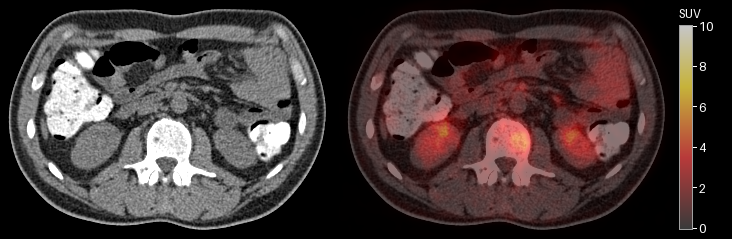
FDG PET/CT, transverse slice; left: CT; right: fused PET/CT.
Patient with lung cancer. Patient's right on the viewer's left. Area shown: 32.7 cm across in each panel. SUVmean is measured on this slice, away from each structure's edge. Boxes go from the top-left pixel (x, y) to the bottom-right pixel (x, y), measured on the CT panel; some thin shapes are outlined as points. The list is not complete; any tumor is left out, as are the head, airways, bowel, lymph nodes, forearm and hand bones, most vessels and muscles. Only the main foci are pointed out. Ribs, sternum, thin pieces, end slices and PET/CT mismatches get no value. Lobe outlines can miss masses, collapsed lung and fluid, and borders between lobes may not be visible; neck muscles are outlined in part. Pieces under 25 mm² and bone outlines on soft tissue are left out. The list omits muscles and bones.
The slice passes through the abdomen.
[{"structure": "left kidney", "location": "(214, 129) to (255, 167)", "uptake": "SUVmean about 2.9"}, {"structure": "right kidney", "location": "(71, 123) to (121, 168)", "uptake": "SUVmean about 2.8"}, {"structure": "liver", "location": "(42, 123) to (47, 136)"}, {"structure": "aorta", "location": "(169, 97) to (187, 113)", "uptake": "SUVmean about 1.2"}, {"structure": "inferior vena cava", "location": "(139, 98) to (158, 114)", "uptake": "SUVmean about 1.4"}]
On PET there is increased uptake at (227, 130) to (238, 143), in or next to the left kidney (peak SUV 4.8 in this picture). On PET there is increased uptake at (98, 121) to (109, 137), in or next to the right kidney (peak SUV 5.3 in this picture).
There is a focus of increased uptake in the spine (peak SUV 5.2 in this picture), at (171, 132) to (190, 151).